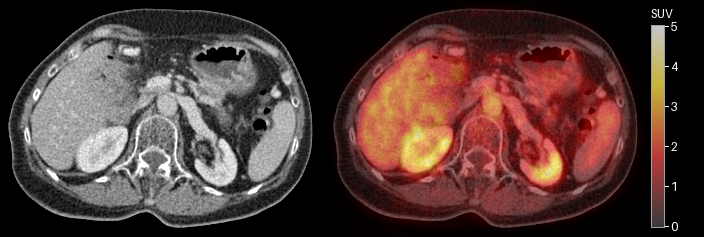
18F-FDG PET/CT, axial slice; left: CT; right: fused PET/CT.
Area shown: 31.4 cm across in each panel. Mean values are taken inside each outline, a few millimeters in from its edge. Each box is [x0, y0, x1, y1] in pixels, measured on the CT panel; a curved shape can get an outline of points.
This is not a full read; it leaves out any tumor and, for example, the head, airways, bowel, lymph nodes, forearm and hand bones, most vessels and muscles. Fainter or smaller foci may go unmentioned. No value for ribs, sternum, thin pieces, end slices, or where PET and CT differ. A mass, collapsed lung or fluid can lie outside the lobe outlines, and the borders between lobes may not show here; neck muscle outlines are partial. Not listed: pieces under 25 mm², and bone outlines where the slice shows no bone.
Abdominal level.
[{"structure": "left kidney", "location": "[195, 138, 237, 185]", "uptake": "SUVmean 3.1"}, {"structure": "right kidney", "location": "[76, 126, 128, 173]", "uptake": "SUVmean 3.0"}, {"structure": "liver", "location": "[30, 41, 128, 169]", "uptake": "SUVmean 2.4"}, {"structure": "pancreas", "location": "[195, 84, 220, 108]"}, {"structure": "spleen", "location": "[247, 101, 295, 182]", "uptake": "SUVmean 1.6"}, {"structure": "stomach", "location": "[192, 44, 257, 96]", "uptake": "SUVmean 1.4"}, {"structure": "aorta", "location": "[158, 93, 177, 116]", "uptake": "SUVmean 2.7"}, {"structure": "portal and splenic vein", "location": "[147, 78, 161, 88]"}, {"structure": "left deep back muscles", "location": "[159, 183, 220, 213]", "uptake": "SUVmean 0.9"}, {"structure": "right deep back muscles", "location": "[79, 178, 143, 203]", "uptake": "SUVmean 0.8"}, {"structure": "vertebrae (parts of two levels)", "location": "[115, 115, 191, 183] and [139, 169, 144, 176] and [159, 174, 166, 177]", "uptake": "SUVmean 1.4"}, {"structure": "right ribs", "location": "[48, 66, 57, 76] and [33, 89, 38, 99] and [24, 129, 29, 143] and [47, 170, 57, 180] and [96, 177, 108, 182]"}, {"structure": "left ribs", "location": "[292, 98, 298, 106] and [290, 140, 297, 156] and [249, 186, 260, 193] and [204, 187, 220, 194]"}]
Increased uptake in or close to the left kidney lies at [220, 166, 228, 176]; peak SUV 4.4 in this picture. Increased uptake in or close to the right kidney lies at [89, 132, 94, 138]; peak SUV 4.2 in this picture.